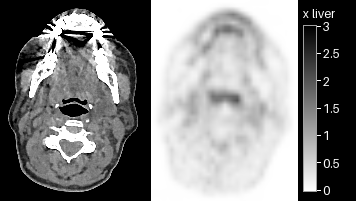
PET/CT with FDG, transverse slice; left: CT; right: PET, darker meaning more uptake.
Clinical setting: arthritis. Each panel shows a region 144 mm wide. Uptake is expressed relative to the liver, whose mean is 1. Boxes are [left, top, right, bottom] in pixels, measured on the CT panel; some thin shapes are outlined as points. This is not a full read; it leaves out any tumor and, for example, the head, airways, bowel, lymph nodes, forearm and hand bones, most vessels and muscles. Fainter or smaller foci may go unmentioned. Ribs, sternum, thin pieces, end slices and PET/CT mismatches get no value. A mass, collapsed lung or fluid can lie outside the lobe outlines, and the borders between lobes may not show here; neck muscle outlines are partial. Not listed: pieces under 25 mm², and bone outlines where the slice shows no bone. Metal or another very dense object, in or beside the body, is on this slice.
Level of the middle cervical spine.
The cervical vertebrae (parts of two levels) are at [68, 122, 80, 125] and [43, 126, 96, 155], mean uptake 0.4 times the liver's.
Focal uptake at the level of the middle of the neck, near the midline, in front of the spine, at [60, 93, 88, 103]: peak uptake 2.0 times the liver's mean. Focal uptake at the level of the middle of the neck, over 4 cm in front of the spine, near the midline, at [64, 25, 90, 34]: peak uptake 1.7 times the liver's mean.